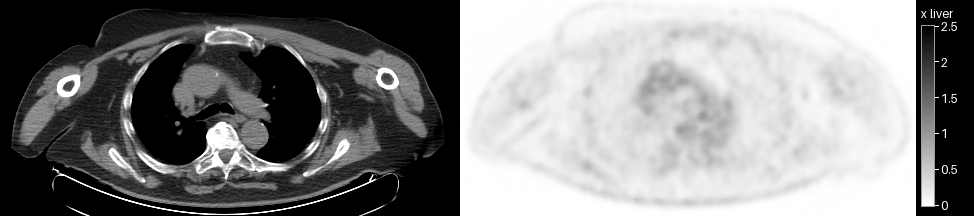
PET/CT with FDG, transverse slice; CT on the left, PET in inverted gray scale on the right.
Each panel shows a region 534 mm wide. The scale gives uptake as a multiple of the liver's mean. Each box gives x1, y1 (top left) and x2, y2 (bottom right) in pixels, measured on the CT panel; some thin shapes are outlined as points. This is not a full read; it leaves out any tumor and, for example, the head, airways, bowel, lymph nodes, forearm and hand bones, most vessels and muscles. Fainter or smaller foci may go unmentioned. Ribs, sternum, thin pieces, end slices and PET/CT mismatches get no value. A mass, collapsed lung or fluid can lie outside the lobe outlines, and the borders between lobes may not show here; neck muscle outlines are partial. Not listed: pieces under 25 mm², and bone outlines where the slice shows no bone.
The slice passes through the chest.
[{"structure": "lower lobe of the left lung", "location": "x1=257 y1=123 x2=311 y2=162", "uptake": "about 0.3 x liver"}, {"structure": "lower lobe of the right lung", "location": "outline 205,130 202,152 188,162 174,163"}, {"structure": "upper lobe of the left lung", "location": "x1=242 y1=48 x2=320 y2=134", "uptake": "about 0.2 x liver"}, {"structure": "upper lobe of the right lung", "location": "x1=132 y1=45 x2=205 y2=162", "uptake": "about 0.3 x liver"}, {"structure": "aorta", "location": "x1=184 y1=66 x2=218 y2=95 and x1=242 y1=119 x2=268 y2=149", "uptake": "about 0.8 x liver"}, {"structure": "pulmonary artery", "location": "x1=236 y1=94 x2=263 y2=115"}, {"structure": "left paraspinal muscles", "location": "x1=231 y1=168 x2=258 y2=181", "uptake": "about 0.2 x liver"}, {"structure": "right paraspinal muscles", "location": "x1=192 y1=168 x2=222 y2=183", "uptake": "about 0.2 x liver"}, {"structure": "left humerus", "location": "x1=376 y1=67 x2=398 y2=89", "uptake": "about 0.4 x liver"}, {"structure": "right humerus", "location": "x1=57 y1=75 x2=79 y2=96", "uptake": "about 0.3 x liver"}, {"structure": "left scapula", "location": "outline 343,139 347,140 348,146 342,154 314,172 307,175 304,174 309,170 323,166 335,153"}, {"structure": "right scapula", "location": "outline 111,148 114,148 136,174 144,180 139,180 128,168 119,165 109,153"}, {"structure": "sternum", "location": "x1=206 y1=26 x2=250 y2=44"}, {"structure": "vertebrae (parts of two levels)", "location": "x1=209 y1=122 x2=239 y2=148 and x1=196 y1=152 x2=222 y2=172 and x1=228 y1=153 x2=253 y2=170 and x1=222 y1=165 x2=231 y2=177"}, {"structure": "right ribs", "location": "x1=161 y1=42 x2=178 y2=52 and x1=134 y1=64 x2=146 y2=81 and x1=124 y1=93 x2=131 y2=108 and x1=124 y1=120 x2=133 y2=136 and x1=195 y1=145 x2=213 y2=166 and outline 138,153 143,153 156,162 171,167 172,171 160,172 152,168"}, {"structure": "left ribs", "location": "x1=285 y1=46 x2=304 y2=65 and x1=317 y1=86 x2=325 y2=102 and x1=320 y1=118 x2=327 y2=132 and x1=305 y1=141 x2=318 y2=157 and outline 242,146 248,153 261,161 282,164 287,168 272,170 257,167 241,152"}]